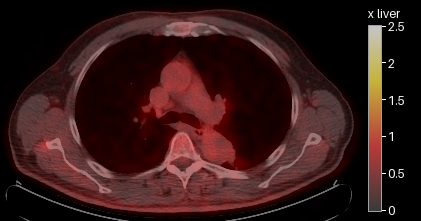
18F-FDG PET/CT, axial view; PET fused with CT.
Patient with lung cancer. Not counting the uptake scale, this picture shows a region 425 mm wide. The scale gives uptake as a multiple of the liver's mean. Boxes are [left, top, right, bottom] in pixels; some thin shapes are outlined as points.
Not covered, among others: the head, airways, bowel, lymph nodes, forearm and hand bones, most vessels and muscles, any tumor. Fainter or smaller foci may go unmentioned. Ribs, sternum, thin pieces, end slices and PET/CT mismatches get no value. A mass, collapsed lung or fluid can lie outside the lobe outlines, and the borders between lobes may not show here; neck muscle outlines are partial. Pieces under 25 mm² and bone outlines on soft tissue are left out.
Thoracic level.
| Structure | Location | Uptake |
|---|---|---|
| left lower lobe | [222, 132, 276, 168] | mean uptake 0.3 times the liver's |
| right lower lobe | [155, 129, 175, 163] | - |
| left upper lobe | [185, 36, 291, 145] | mean uptake 0.2 times the liver's |
| right upper lobe | [76, 36, 181, 172] | mean uptake 0.2 times the liver's |
| aorta | [201, 130, 234, 163] and [162, 63, 190, 91] | mean uptake 0.7 times the liver's |
| pulmonary artery | [186, 86, 217, 122] | - |
| left deep back muscles | [189, 173, 219, 194] | mean uptake 0.4 times the liver's |
| right deep back muscles | [149, 174, 180, 196] | mean uptake 0.4 times the liver's |
| left scapula | outline 311,133 318,135 319,141 315,144 308,144 301,155 291,165 277,172 265,187 259,186 280,167 291,163 300,155 306,139 | - |
| right scapula | outline 56,138 59,139 65,158 69,163 85,171 110,191 101,192 92,179 67,163 59,149 47,146 47,142 | - |
| sternum | [166, 22, 197, 35] | - |
| vertebrae (parts of two levels) | [169, 133, 195, 160] and outline 196,164 199,168 189,175 185,186 175,173 167,169 169,166 175,170 177,169 181,172 185,172 and [188, 164, 195, 169] | mean uptake 0.7 times the liver's |
| right ribs | outline 104,46 87,69 76,90 75,86 83,68 90,58 and [70, 119, 80, 144] and [158, 157, 168, 169] and [89, 161, 111, 177] | - |
| left ribs | [251, 40, 277, 63] and [291, 97, 297, 124] and [266, 146, 284, 166] and outline 200,159 227,170 237,171 243,177 220,176 215,170 203,166 | - |